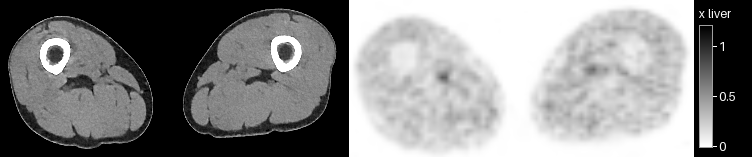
FDG PET/CT, transverse slice; left: CT; right: PET, darker meaning more uptake.
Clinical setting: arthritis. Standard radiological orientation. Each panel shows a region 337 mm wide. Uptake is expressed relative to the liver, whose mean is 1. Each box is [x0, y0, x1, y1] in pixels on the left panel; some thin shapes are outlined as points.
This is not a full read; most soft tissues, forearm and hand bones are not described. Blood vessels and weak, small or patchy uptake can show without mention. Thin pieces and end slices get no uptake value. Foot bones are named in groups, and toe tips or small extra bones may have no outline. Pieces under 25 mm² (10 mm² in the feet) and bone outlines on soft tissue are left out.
The slice passes through the thighs.
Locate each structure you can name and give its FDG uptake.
| Structure | Location | Uptake |
|---|---|---|
| left femur | [271, 34, 302, 71] | about 0.1 x liver |
| right femur | [39, 35, 70, 73] | about 0.1 x liver |